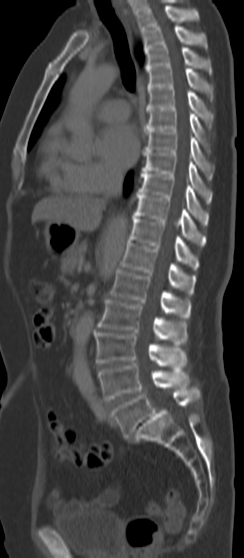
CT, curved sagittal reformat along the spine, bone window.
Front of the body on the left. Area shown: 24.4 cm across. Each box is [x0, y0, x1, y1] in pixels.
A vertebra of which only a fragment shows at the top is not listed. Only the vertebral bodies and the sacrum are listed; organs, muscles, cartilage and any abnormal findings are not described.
The vertebral bodies shown are:
C7: [132, 0, 146, 11] (cut by the top edge)
T1: [138, 12, 155, 27]
T2: [142, 30, 163, 47]
T3: [147, 48, 169, 65]
T4: [150, 68, 172, 86]
T5: [150, 87, 173, 107]
T6: [148, 108, 177, 128]
T7: [148, 132, 177, 150]
T8: [145, 153, 175, 173]
T9: [142, 176, 173, 194]
T10: [137, 195, 169, 218]
T11: [132, 219, 163, 245]
T12: [123, 244, 156, 271]
L1: [112, 271, 149, 299]
L2: [102, 300, 141, 329]
L3: [96, 333, 134, 362]
L4: [99, 366, 139, 398]
L5: [113, 396, 151, 432]
Sacrum and coccyx: [135, 408, 212, 542]